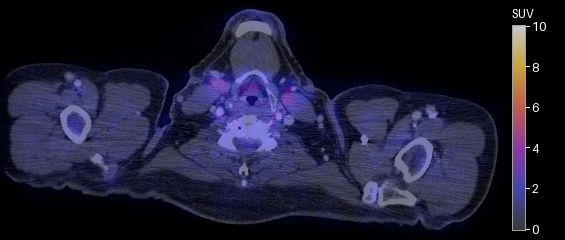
[18F]FDG PET/CT, axial view; PET fused with CT.
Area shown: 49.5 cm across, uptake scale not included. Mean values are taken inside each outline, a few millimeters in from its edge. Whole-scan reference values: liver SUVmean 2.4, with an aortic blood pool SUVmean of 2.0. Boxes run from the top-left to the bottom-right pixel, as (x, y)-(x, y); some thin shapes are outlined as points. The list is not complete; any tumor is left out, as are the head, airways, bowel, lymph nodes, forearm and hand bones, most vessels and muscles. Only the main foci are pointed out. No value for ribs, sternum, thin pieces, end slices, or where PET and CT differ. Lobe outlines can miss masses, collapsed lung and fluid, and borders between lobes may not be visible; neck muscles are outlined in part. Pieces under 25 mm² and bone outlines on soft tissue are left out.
Level of the middle cervical spine.
Outlined structures:
Left deep back muscles (part): (252, 158)-(279, 181); SUVmean about 1.0
Right deep back muscles (part): (211, 159)-(231, 175)
Left clavicle: (362, 182)-(378, 203)
Left humerus: (393, 137)-(432, 183); SUVmean about 1.1
Right humerus: (61, 105)-(91, 144); SUVmean about 1.4
Left scapula: (377, 181)-(416, 205); SUVmean about 0.5
Right scapula: (89, 154)-(108, 170)
Cervical vertebrae (parts of three levels): (239, 115)-(254, 120) and (218, 120)-(275, 149) and (269, 133)-(278, 136) and (239, 164)-(246, 174); SUVmean about 2.1